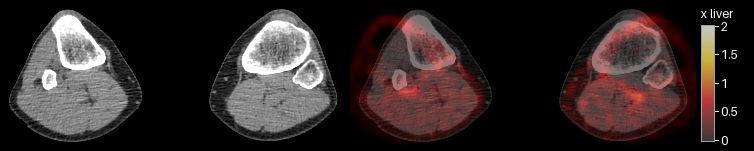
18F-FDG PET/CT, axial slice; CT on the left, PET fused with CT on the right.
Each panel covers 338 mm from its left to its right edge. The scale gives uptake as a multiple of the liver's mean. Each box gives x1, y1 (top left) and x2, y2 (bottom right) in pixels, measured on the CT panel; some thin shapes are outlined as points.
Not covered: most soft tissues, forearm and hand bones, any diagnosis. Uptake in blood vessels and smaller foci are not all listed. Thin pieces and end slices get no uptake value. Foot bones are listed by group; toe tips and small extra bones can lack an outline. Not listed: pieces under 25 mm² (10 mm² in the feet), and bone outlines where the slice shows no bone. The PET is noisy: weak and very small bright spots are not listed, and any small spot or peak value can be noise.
The slice passes through the lower legs.
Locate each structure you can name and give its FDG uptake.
[{"structure": "left fibula", "location": "x1=293 y1=60 x2=321 y2=88", "uptake": "mean uptake 0.2 times the liver's"}, {"structure": "right fibula", "location": "x1=42 y1=69 x2=56 y2=89", "uptake": "mean uptake 0.3 times the liver's"}, {"structure": "left tibia", "location": "x1=241 y1=20 x2=311 y2=74", "uptake": "mean uptake 0.2 times the liver's"}, {"structure": "right tibia", "location": "x1=52 y1=15 x2=105 y2=70", "uptake": "mean uptake 0.3 times the liver's"}]